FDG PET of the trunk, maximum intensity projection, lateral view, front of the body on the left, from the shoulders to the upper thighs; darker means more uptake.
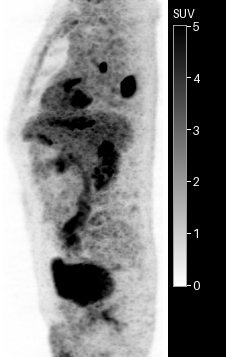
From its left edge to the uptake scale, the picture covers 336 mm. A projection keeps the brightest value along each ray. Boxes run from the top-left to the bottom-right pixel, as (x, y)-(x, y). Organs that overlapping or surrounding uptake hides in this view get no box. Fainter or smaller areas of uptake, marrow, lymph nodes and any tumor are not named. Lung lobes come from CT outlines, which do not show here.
From top to bottom:
Heart: (33, 68)-(101, 119); peak above SUV 5, the top of the scale
Liver: (19, 106)-(132, 180); projected value about SUV 3.4
Urinary bladder: (49, 259)-(113, 311); peak above SUV 5, the top of the scale
Kidney region: (85, 134)-(121, 201); peak above SUV 5, the top of the scale
Focal uptake at the level of the chest, at (119, 74)-(136, 98): peak above SUV 5, the top of the scale. Focal uptake at the level of the chest, at (97, 61)-(107, 74): peak above SUV 5, the top of the scale.
Further increased uptake at (61, 211)-(85, 246), (77, 200)-(89, 212), (82, 176)-(89, 193) and (101, 311)-(110, 321) (brightest of these: peak above SUV 5, the top of the scale) lies outside the named organs, though on this projection it may overlap them. There is also increased uptake at (54, 157)-(67, 173) on this projection (peak above SUV 5, the top of the scale).